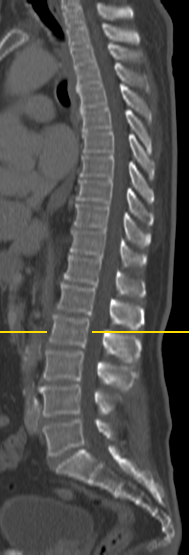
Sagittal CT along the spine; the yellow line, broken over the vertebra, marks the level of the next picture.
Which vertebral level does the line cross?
The line runs through the body of L2.
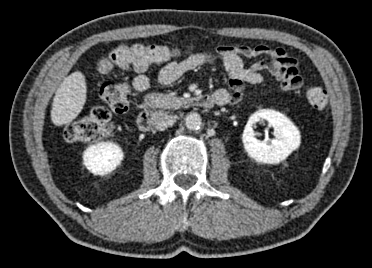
Transverse CT slice, soft-tissue window.
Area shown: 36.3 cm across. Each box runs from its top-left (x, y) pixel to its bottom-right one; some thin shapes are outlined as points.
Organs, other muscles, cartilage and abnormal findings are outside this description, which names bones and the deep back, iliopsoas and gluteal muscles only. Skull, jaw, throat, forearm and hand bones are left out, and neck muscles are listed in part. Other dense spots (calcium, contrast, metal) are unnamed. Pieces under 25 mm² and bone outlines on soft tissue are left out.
L2 vertebra: outline (177, 137) (201, 140) (207, 154) (205, 181) (227, 194) (227, 198) (192, 190) (183, 201) (182, 192) (176, 188) (164, 202) (155, 193) (140, 198) (162, 184) (165, 178) (162, 154) (168, 143). Left 11th rib at (323, 158) to (330, 171). Left 12th rib at (282, 200) to (292, 204). Right 12th rib: (77, 203) to (90, 210). Left deep back muscles: (191, 197) to (273, 236). The right deep back muscles are at (94, 200) to (179, 239). Left psoas: (209, 140) to (225, 182). The right psoas is at (143, 149) to (158, 184).